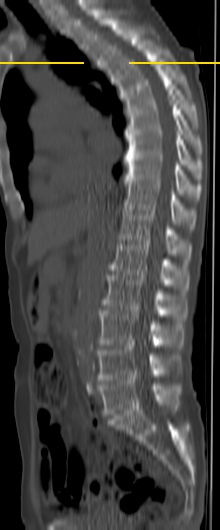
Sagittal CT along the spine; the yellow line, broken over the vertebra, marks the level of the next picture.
The line crosses the T5 vertebral body.
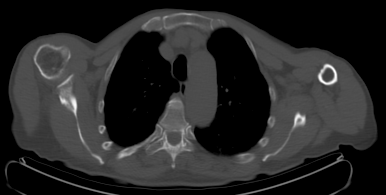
CT, axial slice, bone window.
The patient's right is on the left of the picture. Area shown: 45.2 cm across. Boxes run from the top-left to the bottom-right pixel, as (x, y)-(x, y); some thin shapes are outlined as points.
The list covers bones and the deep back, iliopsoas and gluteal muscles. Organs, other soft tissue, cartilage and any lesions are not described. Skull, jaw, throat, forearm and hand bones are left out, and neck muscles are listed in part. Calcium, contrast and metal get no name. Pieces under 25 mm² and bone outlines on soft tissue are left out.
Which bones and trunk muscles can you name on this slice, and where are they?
The part of T4 is at (171, 98)-(180, 102). The T5 vertebra is at (160, 103)-(187, 129). The part of T6 is at outline (182, 129) (185, 138) (193, 146) (192, 150) (180, 151) (173, 160) (171, 154) (163, 148) (151, 154) (147, 153) (147, 148) (160, 139) (165, 130) (169, 130) (166, 132) (168, 143) (172, 146) (178, 144) (181, 140) (178, 130). The left 2nd rib is at (246, 37)-(256, 57). Left 3rd rib at (269, 87)-(275, 101). The left 4th rib is at (268, 117)-(274, 127). The left 5th rib is at (259, 137)-(267, 146). Left 6th rib at (236, 154)-(253, 163) and (187, 127)-(193, 137). Right 2nd rib at (105, 54)-(117, 79). Right 3rd rib at (99, 101)-(103, 112). The right 4th rib is at (99, 125)-(104, 133). Right 5th rib at (102, 142)-(111, 149). Right 6th rib: (116, 145)-(141, 158) and (146, 124)-(162, 142). The sternum is at (162, 13)-(213, 28). Left humerus at (318, 63)-(336, 85). The right humerus is at (33, 43)-(70, 81). The left scapula is at outline (297, 112) (304, 115) (303, 125) (297, 126) (291, 132) (285, 144) (277, 153) (264, 160) (263, 157) (265, 155) (273, 153) (284, 142). Right scapula: outline (72, 74) (72, 92) (76, 100) (76, 118) (81, 135) (89, 148) (102, 158) (102, 162) (83, 144) (73, 114) (60, 100) (57, 86). Left deep back muscles: (178, 152)-(203, 170). The right deep back muscles are at (146, 150)-(169, 167).